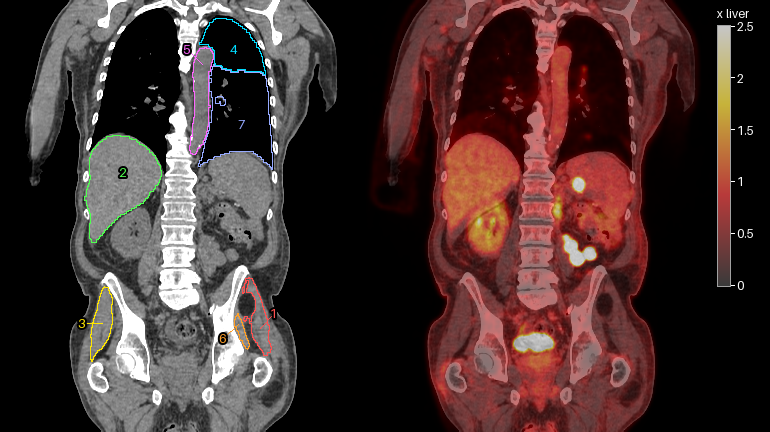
PET/CT with FDG, coronal reformat; left: CT; right: fused PET/CT.
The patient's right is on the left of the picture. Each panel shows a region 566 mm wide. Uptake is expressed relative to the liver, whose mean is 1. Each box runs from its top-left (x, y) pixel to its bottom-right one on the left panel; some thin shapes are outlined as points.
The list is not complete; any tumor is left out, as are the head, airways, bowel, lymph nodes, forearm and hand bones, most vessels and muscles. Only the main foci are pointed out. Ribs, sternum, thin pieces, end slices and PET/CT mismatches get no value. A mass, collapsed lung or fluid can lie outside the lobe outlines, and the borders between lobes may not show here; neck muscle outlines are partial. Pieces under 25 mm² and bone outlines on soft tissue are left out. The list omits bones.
The plane lies in the back part of the trunk.
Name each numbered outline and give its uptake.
1: left gluteus medius, about 0.3 x liver
2: liver, here 1.1 times the whole liver's mean
3: right gluteus medius, about 0.3 x liver
4: upper lobe of the left lung, about 0.2 x liver
5: aorta, about 0.9 x liver
6: left gluteus minimus, about 0.4 x liver
7: lower lobe of the left lung, about 0.2 x liver
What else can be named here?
Right adrenal: (154, 186) to (158, 192)
Right kidney: (110, 209) to (149, 258)
Lower lobe of the right lung: (91, 66) to (178, 170); about 0.3 x liver
Upper lobe of the right lung: (106, 10) to (178, 84); about 0.2 x liver
Spleen: (208, 152) to (270, 219); about 0.8 x liver outside the focus
Left paraspinal muscles: (198, 0) to (212, 5)
Right paraspinal muscles: (177, 0) to (185, 3)
Left gluteus maximus: (248, 400) to (267, 428) and (269, 328) to (282, 358); about 0.4 x liver
Right gluteus maximus: (92, 397) to (113, 425) and (85, 337) to (90, 349); about 0.4 x liver
Right gluteus minimus: (108, 306) to (121, 356); about 0.5 x liver
Left psoas muscle: (197, 224) to (219, 270) and (197, 204) to (201, 214); about 0.5 x liver away from the foci
Left iliacus muscle: (216, 275) to (232, 301); about 0.6 x liver
Right psoas muscle: (138, 211) to (159, 290); about 0.3 x liver
Right iliopsoas muscle: (121, 283) to (144, 314); about 0.4 x liver
On PET there is increased uptake at (119, 218) to (122, 225), in or next to the right kidney (up to 2.4 x liver).
There is a focus of increased uptake in the spleen (peak above the display maximum of 2.5 x liver), at (215, 177) to (226, 191). A focus of increased uptake lies at the edge of the left psoas muscle, at (206, 234) to (237, 264); peak above the display maximum of 2.5 x liver. Focal uptake at the edge of the left psoas muscle, at (198, 209) to (201, 213): up to 2.3 x liver.
There is increased uptake at (156, 332) to (195, 350) (peak above the display maximum of 2.5 x liver).